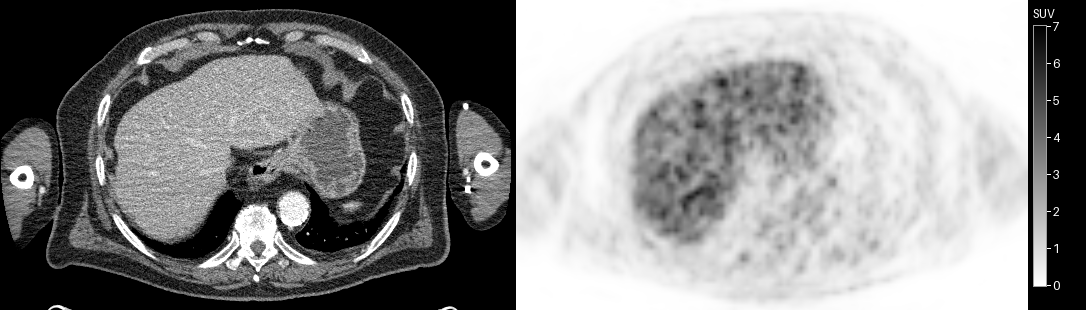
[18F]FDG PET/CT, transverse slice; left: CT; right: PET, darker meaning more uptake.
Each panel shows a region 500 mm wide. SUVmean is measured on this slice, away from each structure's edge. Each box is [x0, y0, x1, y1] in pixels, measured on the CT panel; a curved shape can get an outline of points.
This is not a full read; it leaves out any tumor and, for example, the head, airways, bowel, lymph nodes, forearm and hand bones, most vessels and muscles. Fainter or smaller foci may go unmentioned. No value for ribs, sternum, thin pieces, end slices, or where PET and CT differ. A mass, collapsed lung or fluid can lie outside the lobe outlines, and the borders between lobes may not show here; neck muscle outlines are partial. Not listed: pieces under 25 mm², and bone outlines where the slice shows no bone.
Level of the lung bases and upper abdomen.
Liver, [114, 54, 314, 236], SUVmean 3.5. Left lower lobe outline 401,183 402,187 391,199 387,216 376,235 360,247 359,240 354,243 356,249 350,252 314,255 298,244 295,236 311,218 309,189 319,197 332,219 353,223 374,216: SUVmean 1.1. Right lower lobe outline 228,191 240,205 216,249 197,258 174,258 157,252 144,242 143,238 152,240 158,249 185,245 190,237 200,232 199,226 209,218 214,206: SUVmean 1.0. The spleen is at [341, 200, 362, 212]. Stomach, [280, 97, 365, 198] and [297, 63, 308, 79], SUVmean 0.9. The aorta is at [278, 191, 308, 225], SUVmean 2.0. Inferior vena cava: [220, 157, 231, 170]. The left deep back muscles are at [263, 262, 317, 282], SUVmean 0.8. Right deep back muscles, [201, 263, 251, 282], SUVmean 1.0. The left humerus is at [474, 152, 497, 175], SUVmean 1.0. Right humerus, [10, 165, 33, 188], SUVmean 0.8. The vertebrae (parts of two levels) are at [226, 207, 277, 269] and [249, 259, 267, 270] and [278, 259, 288, 265]. Right ribs at [140, 52, 148, 62] and [98, 94, 110, 124] and [97, 154, 103, 182] and [114, 214, 153, 256] and outline 233,233 236,234 239,243 227,258 217,264 201,267 201,263 215,256 230,243. Left ribs at [363, 56, 370, 61] and [401, 94, 413, 121] and [408, 153, 416, 184] and outline 398,211 399,218 384,241 368,255 357,259 368,252 375,237 and outline 278,233 290,248 316,262 304,264 286,255 275,242.